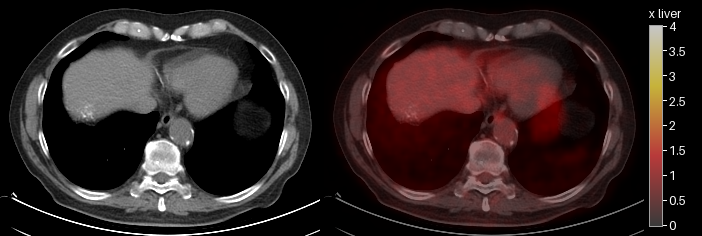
PET/CT with FDG, transverse slice; left: CT; right: fused PET/CT.
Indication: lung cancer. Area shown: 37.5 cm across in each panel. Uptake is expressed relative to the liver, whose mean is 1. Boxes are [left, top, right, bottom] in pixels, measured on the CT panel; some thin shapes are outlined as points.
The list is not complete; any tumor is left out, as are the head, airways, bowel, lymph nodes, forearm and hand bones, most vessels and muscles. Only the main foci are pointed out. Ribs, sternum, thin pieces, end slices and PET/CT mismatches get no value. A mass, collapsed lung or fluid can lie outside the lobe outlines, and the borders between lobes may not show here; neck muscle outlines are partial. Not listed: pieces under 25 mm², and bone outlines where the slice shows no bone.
Level of the lung bases and upper abdomen.
Liver [65, 51, 152, 115]: mean uptake on this slice 0.9 times the whole liver's mean. Lower lobe of the left lung, [185, 88, 283, 194], about 0.3 x liver. The lower lobe of the right lung is at [44, 62, 158, 189], about 0.4 x liver. Middle lobe of the right lung: outline 99,33 112,33 126,38 100,39 75,59 68,62 62,61 91,36. The upper lobe of the left lung is at [250, 44, 276, 92]. Heart muscle: [183, 60, 238, 115]. Left ventricle: [219, 72, 229, 85]. Right ventricle, [162, 54, 223, 91], about 0.7 x liver. Aorta, [169, 118, 194, 146], about 0.7 x liver. IVC [129, 95, 155, 114]: about 1.0 x liver. Left paraspinal muscles, [166, 194, 208, 213], about 0.3 x liver. Right paraspinal muscles, [116, 193, 156, 209], about 0.3 x liver. The sternum is at [160, 32, 180, 40]. Vertebrae (parts of three levels): [147, 140, 177, 152] and [144, 155, 178, 175] and [130, 177, 190, 198] and [158, 197, 164, 210]. Right ribs: [58, 42, 74, 57] and [39, 82, 46, 103] and [39, 133, 48, 156] and [76, 189, 109, 199]. The left ribs are at [261, 48, 275, 63] and [280, 82, 288, 101] and [278, 131, 286, 155] and [179, 166, 182, 171] and outline 254,186 258,187 252,193 237,201 222,202 215,199 232,196.